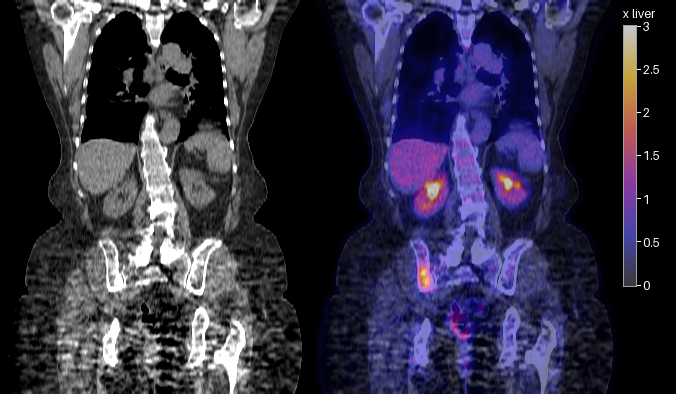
[18F]FDG PET/CT, coronal reformat; left: CT; right: fused PET/CT.
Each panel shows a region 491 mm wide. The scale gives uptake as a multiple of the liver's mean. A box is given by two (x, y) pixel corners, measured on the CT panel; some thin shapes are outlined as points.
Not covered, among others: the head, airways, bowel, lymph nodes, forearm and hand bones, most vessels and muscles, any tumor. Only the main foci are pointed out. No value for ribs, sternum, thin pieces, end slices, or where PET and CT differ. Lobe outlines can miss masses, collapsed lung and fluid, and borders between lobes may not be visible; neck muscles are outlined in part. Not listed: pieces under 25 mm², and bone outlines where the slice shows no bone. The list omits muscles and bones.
The plane lies in the back part of the trunk.
[{"structure": "left kidney", "location": "(180, 166)-(214, 205)", "uptake": "mean uptake 1.5 times the liver's"}, {"structure": "right kidney", "location": "(103, 178)-(136, 218)", "uptake": "mean uptake 1.6 times the liver's"}, {"structure": "liver", "location": "(78, 141)-(135, 193)", "uptake": "mean uptake on this slice 1.1 times the whole liver's mean"}, {"structure": "left lower lobe", "location": "(177, 91)-(225, 140) and (223, 128)-(226, 137) and (183, 100)-(187, 102)", "uptake": "mean uptake 0.3 times the liver's"}, {"structure": "right lower lobe", "location": "(84, 78)-(148, 137) and (130, 84)-(132, 90) and (140, 66)-(145, 68)", "uptake": "mean uptake 0.4 times the liver's"}, {"structure": "left upper lobe", "location": "(162, 13)-(222, 96)", "uptake": "mean uptake 0.2 times the liver's"}, {"structure": "right upper lobe", "location": "(89, 13)-(151, 93)", "uptake": "mean uptake 0.2 times the liver's"}, {"structure": "spleen", "location": "(183, 131)-(230, 171)", "uptake": "mean uptake 0.7 times the liver's"}, {"structure": "left atrium", "location": "(153, 88)-(167, 102)"}, {"structure": "aorta", "location": "(160, 119)-(179, 143) and (163, 44)-(179, 65)", "uptake": "mean uptake 0.7 times the liver's"}, {"structure": "pulmonary artery", "location": "(175, 59)-(188, 74)", "uptake": "mean uptake 0.7 times the liver's"}]
On PET there is increased uptake at (189, 175)-(201, 190) and (205, 181)-(208, 187), in or next to the left kidney (highest among them: peak above 3 times the liver's mean, the top of the scale). Increased uptake in or close to the right kidney lies at (114, 181)-(129, 199); peak above 3 times the liver's mean, the top of the scale.
Focal uptake in the right ilium, at (109, 269)-(116, 284): peak uptake 2.6 times the liver's mean.